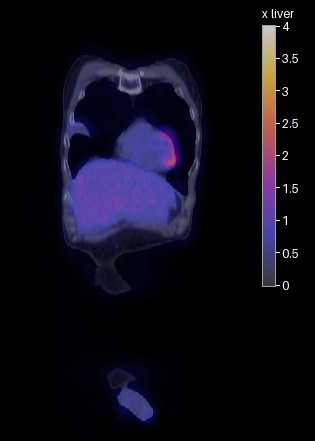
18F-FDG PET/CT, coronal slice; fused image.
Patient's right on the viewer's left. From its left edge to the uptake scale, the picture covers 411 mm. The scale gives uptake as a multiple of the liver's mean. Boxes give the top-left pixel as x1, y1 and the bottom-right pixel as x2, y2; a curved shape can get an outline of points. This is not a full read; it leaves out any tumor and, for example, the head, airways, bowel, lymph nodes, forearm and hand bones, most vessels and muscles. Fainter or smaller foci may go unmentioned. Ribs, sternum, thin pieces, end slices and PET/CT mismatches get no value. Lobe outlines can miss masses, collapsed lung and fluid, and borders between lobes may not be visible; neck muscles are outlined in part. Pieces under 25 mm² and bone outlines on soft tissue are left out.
The plane lies in the front part of the trunk.
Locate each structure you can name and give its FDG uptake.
On this slice:
Liver: x1=72 y1=163 x2=175 y2=237; mean uptake on this slice 0.9 times the whole liver's mean
Left lower lobe: x1=178 y1=185 x2=186 y2=193
Right lower lobe: x1=69 y1=134 x2=105 y2=174; mean uptake 0.1 times the liver's
Right middle lobe: x1=75 y1=113 x2=132 y2=155; mean uptake 0.2 times the liver's
Left upper lobe: x1=135 y1=84 x2=194 y2=187; mean uptake 0.1 times the liver's
Right upper lobe: x1=75 y1=78 x2=132 y2=115; mean uptake 0.2 times the liver's
Myocardium: x1=152 y1=134 x2=177 y2=168; peak uptake 2.1 times the liver's mean
Left ventricle: x1=158 y1=144 x2=173 y2=162; mean uptake 1.0 times the liver's
Right ventricle: x1=119 y1=122 x2=162 y2=168; mean uptake 0.7 times the liver's
Sternum: x1=119 y1=72 x2=140 y2=93
Right ribs: x1=79 y1=91 x2=84 y2=99 and x1=70 y1=113 x2=73 y2=124 and x1=64 y1=134 x2=69 y2=146 and x1=64 y1=160 x2=69 y2=171
Left ribs: x1=190 y1=109 x2=193 y2=118 and x1=195 y1=131 x2=198 y2=143 and x1=193 y1=160 x2=197 y2=168